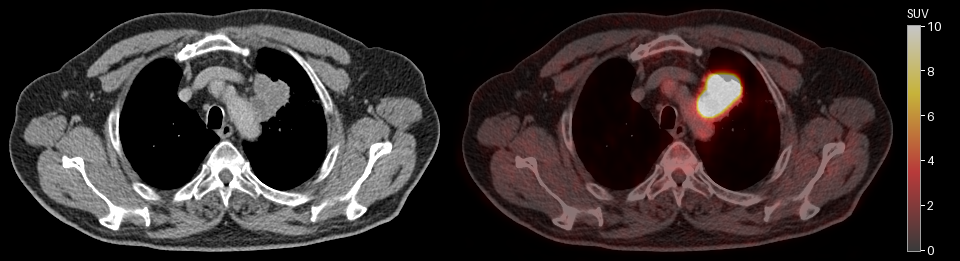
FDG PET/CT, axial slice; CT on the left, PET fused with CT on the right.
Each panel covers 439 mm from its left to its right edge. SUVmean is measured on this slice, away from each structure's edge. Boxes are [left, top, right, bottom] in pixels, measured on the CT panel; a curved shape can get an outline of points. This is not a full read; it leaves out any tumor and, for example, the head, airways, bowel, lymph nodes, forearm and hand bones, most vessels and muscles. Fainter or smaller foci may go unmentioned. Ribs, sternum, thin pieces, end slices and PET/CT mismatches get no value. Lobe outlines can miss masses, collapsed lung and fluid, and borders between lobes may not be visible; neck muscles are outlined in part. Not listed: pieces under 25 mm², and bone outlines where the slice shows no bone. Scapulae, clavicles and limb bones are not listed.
The slice passes through the chest.
On this slice:
- Left upper lobe: [244, 50, 326, 189]; SUVmean 0.5
- Right upper lobe: [121, 60, 218, 189]; SUVmean 0.3
- Aorta: [228, 99, 258, 136]
- Left deep back muscles: [230, 193, 263, 215]; SUVmean 0.7
- Right deep back muscles: [187, 193, 220, 218]; SUVmean 0.8
- Sternum: [189, 34, 239, 56]
- Vertebrae (parts of two levels): [208, 142, 243, 169] and [194, 168, 221, 198] and [230, 168, 258, 198] and [221, 191, 229, 204]; SUVmean 1.5
- Right ribs: [108, 111, 118, 150] and outline 206,164 208,172 195,187 191,196 174,199 182,188 201,173 and [134, 183, 158, 199]
- Left ribs: outline 290,51 301,57 315,74 329,97 332,105 330,110 325,109 315,83 311,81 304,66 291,55 and [318, 146, 337, 181] and outline 245,163 250,172 267,187 282,193 300,194 306,197 306,201 287,204 268,198 244,175
Focal uptake in the chest, left of the midline, next to the left upper lobe and the aorta, at [243, 70, 290, 120]: peak above SUV 10, the top of the scale.